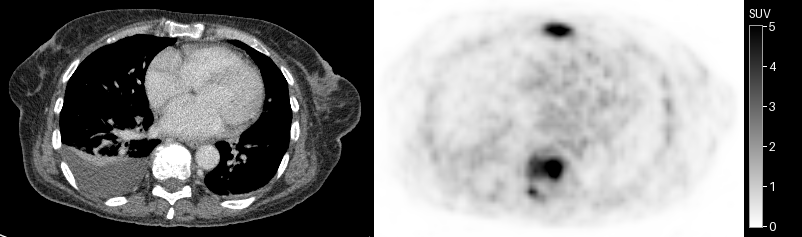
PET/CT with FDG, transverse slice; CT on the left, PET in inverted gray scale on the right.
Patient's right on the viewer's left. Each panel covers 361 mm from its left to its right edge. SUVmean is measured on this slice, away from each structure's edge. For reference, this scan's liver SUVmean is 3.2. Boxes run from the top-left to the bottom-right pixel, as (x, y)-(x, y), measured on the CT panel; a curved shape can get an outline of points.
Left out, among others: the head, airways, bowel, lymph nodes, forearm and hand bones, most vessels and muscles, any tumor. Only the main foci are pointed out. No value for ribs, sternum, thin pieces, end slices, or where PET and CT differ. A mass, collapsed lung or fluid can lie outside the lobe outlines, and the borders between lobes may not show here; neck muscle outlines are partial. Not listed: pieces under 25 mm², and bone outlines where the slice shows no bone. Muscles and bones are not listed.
The slice passes through the chest.
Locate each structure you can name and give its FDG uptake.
Structures:
Left lower lobe: (205, 129)-(289, 197); SUVmean 0.5, well below the liver
Right lower lobe: (61, 98)-(158, 155); SUVmean 0.7, well below the liver
Right middle lobe: (65, 35)-(175, 112); SUVmean 0.5, well below the liver
Left upper lobe: outline (233, 41) (243, 42) (267, 56) (286, 79) (289, 137) (274, 128) (248, 129) (264, 111) (265, 82) (259, 65) (246, 49); SUVmean 0.5, well below the liver
Myocardium: outline (244, 62) (257, 70) (263, 79) (263, 101) (249, 123) (227, 129) (225, 122) (238, 118) (250, 108) (254, 97) (253, 78) (247, 72) (239, 72) (223, 83) (196, 82) (214, 70); SUVmean 1.0, well below the liver
Left atrium: (162, 98)-(223, 137); SUVmean 1.5, below the liver
Right atrium: (144, 52)-(190, 108); SUVmean 1.2, well below the liver
Left ventricle: (196, 73)-(253, 123); SUVmean 1.2, well below the liver
Right ventricle: (168, 44)-(244, 83); SUVmean 1.1, well below the liver
Aorta: (194, 145)-(220, 169); SUVmean 1.2, well below the liver
There is a focus of increased uptake in the spine (peak above SUV 5, the top of the scale), at (170, 161)-(186, 177). Focal uptake in the sternum, at (175, 27)-(192, 34): peak above SUV 5, the top of the scale.